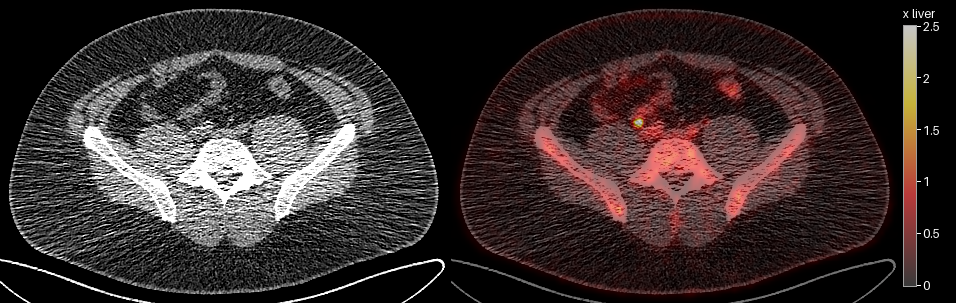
[18F]FDG PET/CT, transverse slice; left: CT; right: fused PET/CT.
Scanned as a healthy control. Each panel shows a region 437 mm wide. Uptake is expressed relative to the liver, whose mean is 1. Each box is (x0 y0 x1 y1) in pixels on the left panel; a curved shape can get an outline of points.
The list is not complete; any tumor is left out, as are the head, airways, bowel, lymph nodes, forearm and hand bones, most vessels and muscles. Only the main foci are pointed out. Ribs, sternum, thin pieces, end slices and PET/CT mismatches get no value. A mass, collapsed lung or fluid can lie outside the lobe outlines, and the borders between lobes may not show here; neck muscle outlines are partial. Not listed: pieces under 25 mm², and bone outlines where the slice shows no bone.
The slice passes through the pelvis.
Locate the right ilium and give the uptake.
Outline 87,126 96,126 127,165 167,186 176,209 174,222 163,219 157,203 140,185 86,147 83,134; mean uptake 0.7 times the liver's.
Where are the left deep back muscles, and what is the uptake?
At (229 195 271 244); mean uptake 0.2 times the liver's.
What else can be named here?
Left gluteus medius: (295 148 357 208); mean uptake 0.2 times the liver's
Left iliac artery: (237 123 248 134)
Left iliac vein: (212 129 237 137)
Vertebra: (178 138 270 204); mean uptake 0.9 times the liver's
Left ilium: outline 346,123 354,126 350,144 297,192 288,213 277,220 275,200 284,178 311,163; mean uptake 0.6 times the liver's
Left iliopsoas: (251 115 325 170); mean uptake 0.2 times the liver's
Right gluteus medius: outline 91,154 102,158 118,174 147,192 153,201 153,211 148,213 109,196 98,185 87,164 87,155; mean uptake 0.2 times the liver's
Right deep back muscles: (178 194 220 244); mean uptake 0.2 times the liver's
Right iliac artery: (198 120 213 131)
Right iliac vein: (189 128 203 139)
Right iliopsoas: (106 125 193 174); mean uptake 0.2 times the liver's